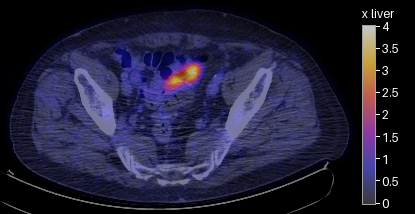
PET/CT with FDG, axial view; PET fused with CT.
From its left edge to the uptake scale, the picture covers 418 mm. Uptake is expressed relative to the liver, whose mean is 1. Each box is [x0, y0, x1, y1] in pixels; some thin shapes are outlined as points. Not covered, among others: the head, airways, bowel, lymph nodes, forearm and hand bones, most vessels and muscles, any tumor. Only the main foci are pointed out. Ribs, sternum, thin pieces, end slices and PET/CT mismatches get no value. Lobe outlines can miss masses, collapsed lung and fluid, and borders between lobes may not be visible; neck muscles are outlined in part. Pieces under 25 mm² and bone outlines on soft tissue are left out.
Pelvis.
Urinary bladder: [192, 68, 197, 72]. Left iliac artery: [212, 74, 221, 82]. Right iliac artery: [117, 71, 126, 79]. Left iliac vein: [207, 81, 217, 95]. The right iliac vein is at [121, 81, 131, 95]. Left gluteus maximus outline 302,137 308,138 308,143 292,155 244,171 221,183 210,181 223,167 254,152 278,142: mean uptake 0.3 times the liver's. The right gluteus maximus is at outline 37,136 94,152 129,172 136,184 126,185 56,161 38,149 35,143, mean uptake 0.3 times the liver's. The left gluteus medius is at [243, 74, 313, 146], mean uptake 0.3 times the liver's. Right gluteus medius [35, 81, 100, 146]: mean uptake 0.4 times the liver's. The left gluteus minimus is at outline 283,69 292,75 280,102 260,120 251,123 252,117 268,98 276,74, mean uptake 0.4 times the liver's. The right gluteus minimus is at outline 59,73 66,75 76,101 92,120 94,127 78,120 59,99 55,79, mean uptake 0.4 times the liver's. Left iliopsoas, [220, 53, 270, 101], mean uptake 0.3 times the liver's. Right iliopsoas [70, 55, 117, 96]: mean uptake 0.4 times the liver's. Left ilium outline 269,68 271,78 261,105 232,140 216,165 214,151 225,136 231,107 257,73 261,69: mean uptake 0.4 times the liver's. The right ilium is at [74, 69, 115, 136] and [117, 148, 129, 164], mean uptake 0.5 times the liver's. Sacrum, [130, 153, 213, 184], mean uptake 0.3 times the liver's.
Increased uptake in or close to the urinary bladder lies at [167, 63, 199, 87]; peak uptake 3.7 times the liver's mean.